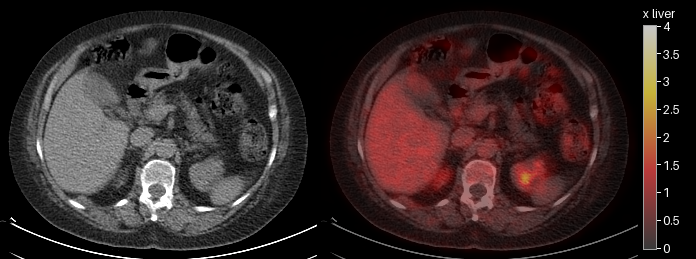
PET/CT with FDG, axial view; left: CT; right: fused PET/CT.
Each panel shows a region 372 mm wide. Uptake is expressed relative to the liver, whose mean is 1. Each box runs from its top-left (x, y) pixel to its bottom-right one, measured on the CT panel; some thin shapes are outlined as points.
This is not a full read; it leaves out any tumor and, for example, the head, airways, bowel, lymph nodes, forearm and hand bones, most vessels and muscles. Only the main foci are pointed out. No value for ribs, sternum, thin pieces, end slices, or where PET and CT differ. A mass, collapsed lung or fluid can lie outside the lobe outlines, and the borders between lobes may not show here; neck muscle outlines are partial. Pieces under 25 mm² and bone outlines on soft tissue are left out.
Abdominal level.
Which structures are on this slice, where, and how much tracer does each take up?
| Structure | Location | Uptake |
|---|---|---|
| left adrenal gland | (185, 142) to (198, 150) | - |
| right adrenal gland | (127, 146) to (135, 149) | - |
| gallbladder | (84, 73) to (117, 105) | mean uptake 0.6 times the liver's |
| left kidney | (189, 158) to (223, 191) | mean uptake 1.4 times the liver's |
| liver | (44, 72) to (129, 194) | here 1.1 times the whole liver's mean |
| pancreas | outline (181, 97) (194, 106) (206, 131) (215, 138) (215, 145) (194, 139) (190, 135) (185, 124) (188, 118) (179, 104) and outline (158, 92) (164, 93) (167, 99) (166, 103) (152, 107) (147, 111) (148, 117) (150, 118) (144, 117) (142, 113) (147, 108) (148, 101) | mean uptake 0.4 times the liver's |
| spleen | (211, 177) to (243, 204) | mean uptake 0.6 times the liver's |
| stomach | (138, 33) to (202, 89) | mean uptake 0.4 times the liver's |
| aorta | (156, 138) to (175, 157) | mean uptake 0.8 times the liver's |
| inferior vena cava | (130, 127) to (152, 146) | mean uptake 0.7 times the liver's |
| portal and splenic vein | (148, 105) to (173, 119) | mean uptake 0.8 times the liver's |
| left deep back muscles | (160, 206) to (212, 232) | mean uptake 0.4 times the liver's |
| right deep back muscles | (95, 205) to (147, 227) | mean uptake 0.4 times the liver's |
| vertebrae (parts of two levels) | (140, 160) to (174, 207) and (142, 198) to (167, 220) | mean uptake 0.9 times the liver's |
| right ribs | (37, 141) to (41, 158) and (69, 200) to (83, 208) and (115, 200) to (126, 205) | - |
| left ribs | (269, 148) to (275, 164) and (233, 194) to (248, 205) and (195, 207) to (214, 210) | - |
On PET there is increased uptake at (201, 174) to (207, 181), in or next to the left kidney (peak uptake 2.4 times the liver's mean).